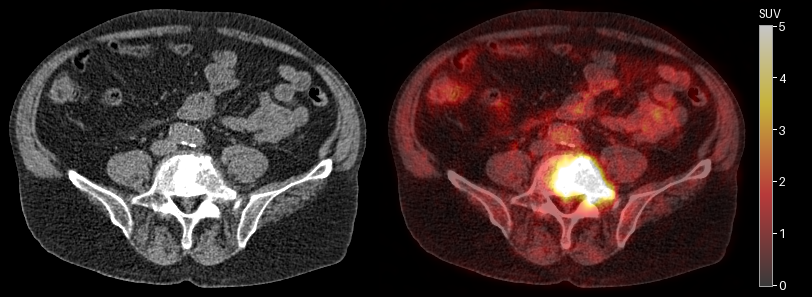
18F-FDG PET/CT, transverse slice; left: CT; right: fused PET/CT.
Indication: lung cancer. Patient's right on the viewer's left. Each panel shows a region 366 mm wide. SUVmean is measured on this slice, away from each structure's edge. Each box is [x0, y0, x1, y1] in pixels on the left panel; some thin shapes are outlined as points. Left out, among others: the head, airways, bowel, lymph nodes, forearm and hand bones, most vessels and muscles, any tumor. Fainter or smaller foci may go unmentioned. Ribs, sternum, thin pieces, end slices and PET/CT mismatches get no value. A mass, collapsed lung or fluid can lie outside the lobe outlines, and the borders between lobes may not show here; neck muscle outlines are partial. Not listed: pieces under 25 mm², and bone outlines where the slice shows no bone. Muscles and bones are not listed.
Pelvis.
Left common iliac artery [185, 127, 206, 148]: mean SUV 1.7. Right common iliac artery, [168, 125, 186, 143], mean SUV 2.2. The right common iliac vein is at [156, 144, 166, 152].
Increased uptake at the edge of the spine covers [175, 156, 232, 205] (peak above the display maximum of SUV 5).